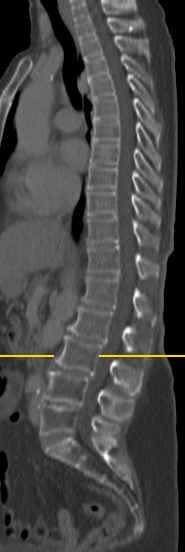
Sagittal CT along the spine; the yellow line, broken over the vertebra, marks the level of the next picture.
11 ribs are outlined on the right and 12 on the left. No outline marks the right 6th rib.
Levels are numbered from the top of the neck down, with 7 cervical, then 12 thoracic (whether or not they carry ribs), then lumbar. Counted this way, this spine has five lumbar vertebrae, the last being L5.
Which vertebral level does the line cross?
The line runs through the body of L3.
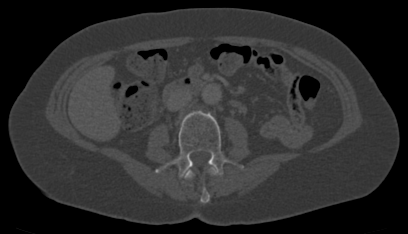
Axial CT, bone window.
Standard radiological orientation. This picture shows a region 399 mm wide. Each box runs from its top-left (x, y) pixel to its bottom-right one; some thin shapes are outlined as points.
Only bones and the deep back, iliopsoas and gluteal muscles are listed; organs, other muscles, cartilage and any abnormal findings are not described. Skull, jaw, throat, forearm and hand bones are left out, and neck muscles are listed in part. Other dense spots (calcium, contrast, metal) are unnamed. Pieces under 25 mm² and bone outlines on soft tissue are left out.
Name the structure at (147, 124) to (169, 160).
Right psoas muscle.
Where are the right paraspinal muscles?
At (142, 171) to (197, 200).
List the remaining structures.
Part of L2: (201, 188) to (209, 201) and (185, 170) to (192, 177) and (210, 167) to (215, 174)
Left paraspinal muscles: (211, 168) to (263, 197)
L3: (156, 110) to (235, 175)
Left psoas muscle: (225, 118) to (249, 157)